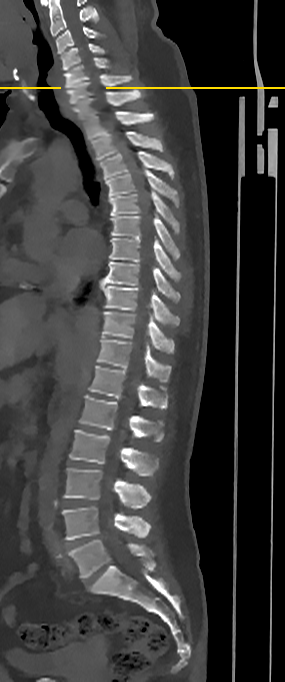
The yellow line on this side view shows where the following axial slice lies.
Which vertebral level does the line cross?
The line runs through the body of C6.
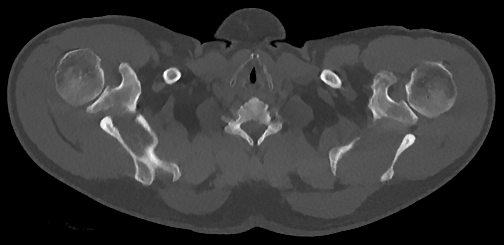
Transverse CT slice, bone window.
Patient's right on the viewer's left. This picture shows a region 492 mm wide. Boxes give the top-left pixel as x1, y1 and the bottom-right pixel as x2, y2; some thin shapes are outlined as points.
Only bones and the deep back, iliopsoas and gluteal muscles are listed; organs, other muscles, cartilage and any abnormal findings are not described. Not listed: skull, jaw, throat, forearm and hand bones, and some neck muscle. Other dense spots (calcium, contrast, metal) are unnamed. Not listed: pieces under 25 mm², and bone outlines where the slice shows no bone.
On this slice:
- C6 vertebra: x1=222 y1=101 x2=280 y2=144 and x1=262 y1=127 x2=280 y2=138
- Part of C7: x1=269 y1=121 x2=281 y2=127
- Left clavicle: x1=319 y1=68 x2=341 y2=87
- Right clavicle: x1=164 y1=67 x2=182 y2=83
- Left humerus: x1=404 y1=61 x2=456 y2=116
- Right humerus: x1=55 y1=48 x2=105 y2=104
- Left scapula: outline 381,71 392,73 397,79 387,88 390,98 394,101 406,99 421,117 418,123 407,127 415,139 397,157 392,176 384,182 379,182 379,177 390,167 401,143 402,131 384,126 371,112 375,79 and x1=332 y1=137 x2=360 y2=172
- Right scapula: outline 123,61 134,68 140,93 135,101 135,121 131,129 123,116 118,116 115,123 127,136 131,131 135,141 145,145 152,156 175,164 177,179 163,175 151,184 141,182 136,178 136,167 129,151 100,126 99,113 87,113 84,109 106,85 117,87 121,84 123,76 118,65
- Left deep back muscles (part): x1=263 y1=135 x2=290 y2=178
- Right deep back muscles (part): x1=217 y1=137 x2=247 y2=173